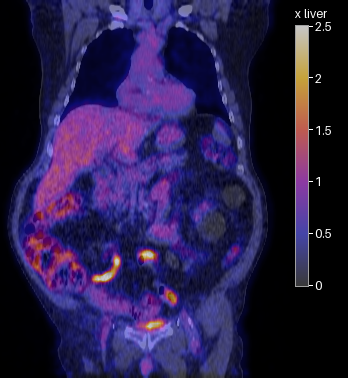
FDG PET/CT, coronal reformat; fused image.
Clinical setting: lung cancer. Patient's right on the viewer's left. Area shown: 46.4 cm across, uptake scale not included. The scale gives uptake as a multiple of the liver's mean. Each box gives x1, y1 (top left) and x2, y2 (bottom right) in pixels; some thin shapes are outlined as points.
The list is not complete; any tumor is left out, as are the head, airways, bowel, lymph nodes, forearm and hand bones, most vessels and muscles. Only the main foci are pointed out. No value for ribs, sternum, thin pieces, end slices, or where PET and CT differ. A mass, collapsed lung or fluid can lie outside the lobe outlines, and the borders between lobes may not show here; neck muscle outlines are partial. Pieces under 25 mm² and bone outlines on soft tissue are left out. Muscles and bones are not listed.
The plane lies in the middle of the trunk.
The urinary bladder is at x1=133 y1=319 x2=164 y2=330, peak over 2.5 x liver, where the scale ends. The left kidney is at x1=196 y1=209 x2=201 y2=211. Liver x1=34 y1=106 x2=159 y2=211: mean uptake on this slice 1.0 times the whole liver's mean. Left lower lobe at x1=216 y1=109 x2=229 y2=121. Right middle lobe, x1=65 y1=78 x2=122 y2=111, mean uptake 0.3 times the liver's. Left upper lobe, x1=166 y1=28 x2=223 y2=111, mean uptake 0.2 times the liver's. The right upper lobe is at x1=76 y1=28 x2=133 y2=83, mean uptake 0.2 times the liver's. Pancreas outline 183,153 186,153 184,165 172,168 171,171 166,171 165,174 162,171 157,171 156,168 152,168 148,174 143,174 140,180 132,183 125,197 125,211 120,211 119,215 115,205 110,208 108,205 109,194 113,190 117,175 123,175 127,169 139,166 140,162 149,162 151,166 152,162 162,159 163,156 182,156: mean uptake 0.7 times the liver's. Spleen at x1=212 y1=125 x2=230 y2=146. The stomach is at x1=155 y1=125 x2=184 y2=152, mean uptake 0.7 times the liver's. Left thyroid lobe: x1=149 y1=0 x2=162 y2=18. Right thyroid lobe at x1=132 y1=0 x2=147 y2=18. Myocardium outline 169,81 170,84 185,84 194,94 194,108 190,115 186,115 185,118 177,118 176,121 166,121 165,118 159,118 158,115 155,115 150,102 150,100 154,100 163,112 167,112 168,116 176,116 177,112 182,112 186,108 187,94 184,90 179,90 178,86 174,86 173,90 162,90 161,84 168,84: mean uptake 0.5 times the liver's. Right atrium, x1=116 y1=78 x2=148 y2=115, mean uptake 0.8 times the liver's. Left ventricle, x1=151 y1=87 x2=186 y2=115, mean uptake 0.8 times the liver's. The right ventricle is at x1=145 y1=103 x2=152 y2=115. The aorta is at x1=130 y1=37 x2=162 y2=90, mean uptake 0.8 times the liver's. The left external iliac or femoral artery is at outline 184,309 191,319 192,324 195,325 198,334 198,343 194,343 191,325 188,324 185,316 182,315. The left external iliac or femoral vein is at x1=180 y1=316 x2=192 y2=343. Right femoral vein at x1=103 y1=325 x2=107 y2=340. Portal and splenic vein at x1=141 y1=175 x2=151 y2=180 and x1=106 y1=147 x2=111 y2=149. Pulmonary artery x1=149 y1=62 x2=162 y2=77: mean uptake 0.7 times the liver's.
Increased uptake in or close to the urinary bladder lies at x1=146 y1=322 x2=159 y2=327; peak over 2.5 x liver, where the scale ends.
Further areas of uptake in the abdomen or pelvis: x1=94 y1=272 x2=113 y2=280, x1=142 y1=250 x2=154 y2=258, x1=114 y1=259 x2=118 y2=265 and x1=168 y1=294 x2=173 y2=299; brightest of these: peak over 2.5 x liver, where the scale ends.